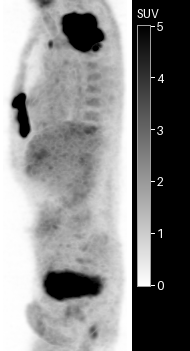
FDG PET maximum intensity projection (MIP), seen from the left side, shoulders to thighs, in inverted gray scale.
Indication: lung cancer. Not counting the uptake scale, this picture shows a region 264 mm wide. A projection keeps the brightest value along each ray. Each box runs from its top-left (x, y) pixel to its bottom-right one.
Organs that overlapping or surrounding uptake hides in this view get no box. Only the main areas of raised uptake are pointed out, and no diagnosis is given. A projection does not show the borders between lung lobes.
The liver is at (18, 119) to (104, 195), around SUV 2.3 as projected. The bladder is at (42, 269) to (102, 303), peak above the display maximum of SUV 5. The kidney region is at (58, 169) to (94, 210), SUV up to 2.8 here.
An area of increased uptake lies at the level of the chest, covering (11, 91) to (30, 138); peak above the display maximum of SUV 5. Increased uptake at the level of the chest covers (59, 10) to (105, 53) (peak above the display maximum of SUV 5). There is a focus of increased uptake at the level of the lower neck (SUV up to 4.2 here), at (37, 0) to (54, 8).